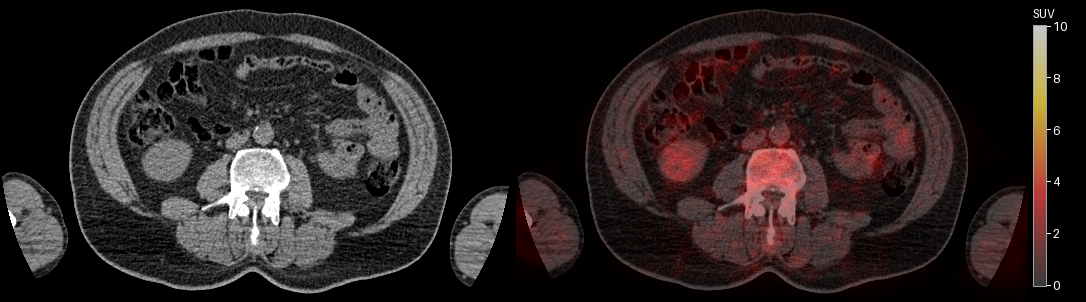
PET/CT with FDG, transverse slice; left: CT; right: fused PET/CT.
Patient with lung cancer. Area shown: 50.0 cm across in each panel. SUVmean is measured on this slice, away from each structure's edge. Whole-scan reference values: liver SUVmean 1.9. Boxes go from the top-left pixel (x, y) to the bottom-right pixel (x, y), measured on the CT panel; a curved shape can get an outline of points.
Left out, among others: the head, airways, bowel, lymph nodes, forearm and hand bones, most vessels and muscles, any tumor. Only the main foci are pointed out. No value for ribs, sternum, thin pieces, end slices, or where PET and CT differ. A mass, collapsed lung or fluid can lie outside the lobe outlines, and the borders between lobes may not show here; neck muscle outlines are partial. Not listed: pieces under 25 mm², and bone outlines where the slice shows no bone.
Abdomen.
Right kidney (143, 139) to (191, 180): SUVmean about 2.2, above the liver. Aorta (252, 122) to (273, 144): SUVmean about 1.4, below the liver. Inferior vena cava: (226, 134) to (247, 147). Left deep back muscles (263, 217) to (330, 266): SUVmean about 0.7. The right deep back muscles are at (180, 214) to (248, 261), SUVmean about 0.8. Left psoas, (288, 157) to (311, 204), SUVmean about 0.8. Right psoas, (198, 157) to (227, 198), SUVmean about 0.5. Vertebrae (parts of two levels), (203, 148) to (288, 224) and (238, 205) to (248, 215) and (263, 205) to (268, 215) and (251, 227) to (257, 243), SUVmean about 2.9.